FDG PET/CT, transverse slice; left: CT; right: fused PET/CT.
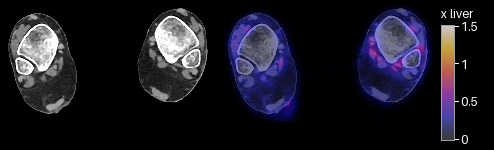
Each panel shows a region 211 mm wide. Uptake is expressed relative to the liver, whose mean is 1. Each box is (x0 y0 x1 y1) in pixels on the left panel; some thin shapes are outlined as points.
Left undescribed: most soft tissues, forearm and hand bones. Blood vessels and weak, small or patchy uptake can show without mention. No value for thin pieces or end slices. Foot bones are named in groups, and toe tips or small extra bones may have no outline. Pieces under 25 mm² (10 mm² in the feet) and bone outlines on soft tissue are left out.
Lower legs.
| Structure | Location | Uptake |
|---|---|---|
| left fibula | (183 48 200 66) | mean uptake 0.1 times the liver's |
| right fibula | (15 57 33 74) | mean uptake 0.1 times the liver's |
| left tibia | (155 15 198 62) | mean uptake 0.1 times the liver's |
| right tibia | (18 24 57 70) | mean uptake 0.1 times the liver's |